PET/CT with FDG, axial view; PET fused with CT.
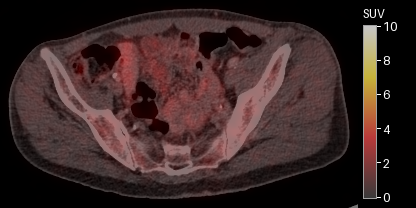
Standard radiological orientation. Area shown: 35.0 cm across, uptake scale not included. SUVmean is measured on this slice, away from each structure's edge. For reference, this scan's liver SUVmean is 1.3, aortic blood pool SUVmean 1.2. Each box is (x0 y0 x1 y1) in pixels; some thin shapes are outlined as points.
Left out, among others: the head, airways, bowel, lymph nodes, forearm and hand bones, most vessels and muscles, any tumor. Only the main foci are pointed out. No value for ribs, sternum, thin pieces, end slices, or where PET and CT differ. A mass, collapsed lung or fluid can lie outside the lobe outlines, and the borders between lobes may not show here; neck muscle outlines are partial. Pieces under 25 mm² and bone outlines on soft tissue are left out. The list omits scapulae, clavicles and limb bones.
The slice passes through the pelvis.
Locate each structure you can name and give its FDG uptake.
Outlined structures:
Left iliac artery: (228 57 238 67)
Right iliac artery: (113 73 119 81)
Left iliac vein: (224 68 232 85)
Right iliac vein: (113 82 121 95)
Right deep back muscles: (153 173 172 181)
Left gluteus maximus: outline 314,123 321,123 326,128 326,139 316,149 257,165 238,175 224,175 225,168 262,143; SUVmean about 0.5
Right gluteus maximus: outline 36,136 124,166 138,179 127,181 53,161 34,147 31,139; SUVmean about 0.5
Left gluteus medius: (262 45 332 135); SUVmean about 0.7
Right gluteus medius: outline 25,74 35,77 42,101 57,116 86,133 95,142 93,147 80,147 31,132 23,121 17,95; SUVmean about 0.6
Left gluteus minimus: outline 297,48 309,49 300,85 286,102 270,110 268,105 281,88 291,53; SUVmean about 0.7
Right gluteus minimus: outline 37,63 44,65 55,92 84,125 63,115 45,95 37,81; SUVmean about 0.6
Left iliopsoas: outline 279,31 286,34 286,39 273,51 258,78 244,90 237,88 231,79 234,66; SUVmean about 0.7
Right iliopsoas: (70 73 112 107); SUVmean about 0.7
Left hip bone: outline 284,44 290,45 290,54 286,59 282,84 263,107 256,126 228,158 228,127 238,98 257,83 274,53; SUVmean about 1.3
Right hip bone: outline 42,48 47,48 58,59 74,90 89,105 110,111 124,136 130,163 120,163 106,152 85,119 63,103 48,65 40,55; SUVmean about 1.2
Sacrum: outline 122,127 129,138 144,145 144,152 155,164 160,164 165,158 165,144 188,147 191,157 199,159 223,133 227,138 225,158 216,167 200,167 177,175 168,175 164,170 142,172 135,167; SUVmean about 1.1